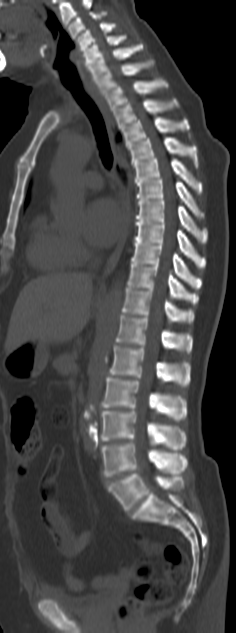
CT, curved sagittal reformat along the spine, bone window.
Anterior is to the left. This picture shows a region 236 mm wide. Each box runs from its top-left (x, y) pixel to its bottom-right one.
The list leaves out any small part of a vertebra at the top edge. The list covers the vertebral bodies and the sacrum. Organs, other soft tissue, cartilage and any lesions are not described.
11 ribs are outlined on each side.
Numbering runs down from C1 and counts 12 vertebrae as thoracic, with or without ribs. That leaves five lumbar vertebrae above the sacrum. Such a spine can be numbered in other ways too.
Vertebral bodies, top to bottom:
C2: (59, 3) to (75, 26) (with the dens)
C3: (69, 20) to (83, 34)
C4: (78, 33) to (91, 46)
C5: (84, 48) to (98, 61)
C6: (90, 60) to (105, 75)
C7: (98, 75) to (111, 90)
T1: (107, 90) to (125, 106)
T2: (113, 108) to (133, 124)
T3: (123, 124) to (142, 140)
T4: (130, 141) to (151, 158)
T5: (137, 160) to (158, 180)
T6: (138, 180) to (161, 199)
T7: (139, 201) to (163, 221)
T8: (138, 222) to (162, 242)
T9: (133, 244) to (159, 263)
T10: (129, 267) to (156, 287)
T11: (124, 291) to (150, 314)
T12: (118, 318) to (145, 343)
L1: (111, 348) to (142, 374)
L2: (104, 378) to (137, 404)
L3: (102, 411) to (134, 438)
L4: (103, 444) to (136, 473)
L5: (110, 474) to (145, 507)
Sacrum and coccyx: (132, 492) to (207, 620)